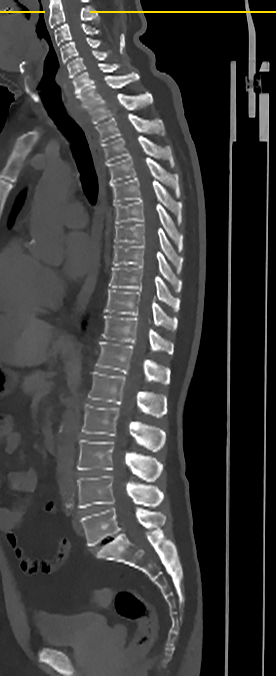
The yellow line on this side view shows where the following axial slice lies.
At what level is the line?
The line crosses the C2 vertebral body.
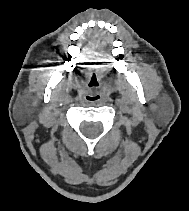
Transverse CT slice, soft-tissue window.
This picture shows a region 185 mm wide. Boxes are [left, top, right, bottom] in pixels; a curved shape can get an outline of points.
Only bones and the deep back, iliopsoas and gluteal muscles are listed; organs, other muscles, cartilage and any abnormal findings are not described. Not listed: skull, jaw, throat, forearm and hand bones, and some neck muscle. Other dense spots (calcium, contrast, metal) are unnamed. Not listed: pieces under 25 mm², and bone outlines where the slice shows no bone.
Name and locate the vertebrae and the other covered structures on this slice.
C2 vertebra at [67, 107, 115, 155].